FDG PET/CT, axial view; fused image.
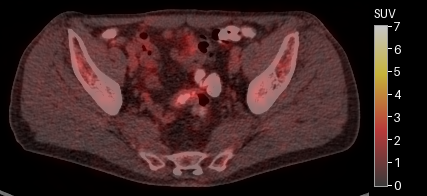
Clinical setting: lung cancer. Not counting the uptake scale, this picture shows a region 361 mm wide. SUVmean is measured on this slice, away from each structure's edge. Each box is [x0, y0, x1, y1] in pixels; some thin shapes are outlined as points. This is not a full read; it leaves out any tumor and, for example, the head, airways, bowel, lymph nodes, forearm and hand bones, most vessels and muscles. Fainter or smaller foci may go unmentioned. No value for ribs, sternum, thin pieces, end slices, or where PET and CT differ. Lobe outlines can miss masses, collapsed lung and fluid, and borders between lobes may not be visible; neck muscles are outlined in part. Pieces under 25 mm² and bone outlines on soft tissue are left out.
The slice passes through the pelvis.
Outlined structures:
Left iliac artery: [231, 46, 241, 54]
Right iliac artery: [125, 43, 133, 54]
Left iliac vein: [228, 55, 240, 73]
Right iliac vein: [127, 55, 136, 70]
Left gluteus maximus: outline 339,109 340,125 323,141 271,154 243,168 230,168 234,155 264,132 295,128; mean SUV 0.5
Right gluteus maximus: outline 27,106 113,135 143,160 146,170 134,171 101,154 39,138 28,122; mean SUV 0.5
Left gluteus medius: [265, 38, 341, 127]; mean SUV 0.6
Right gluteus medius: outline 44,38 49,42 50,68 58,81 84,113 95,117 101,122 99,124 84,116 47,114 25,102 28,63 37,43; mean SUV 0.7
Left gluteus minimus: outline 307,37 317,38 312,73 286,104 279,105 279,97 298,70 301,46; mean SUV 0.7
Right gluteus minimus: outline 56,34 63,37 70,68 96,107 79,99 57,70 53,54; mean SUV 0.7
Left iliopsoas muscle: [239, 20, 295, 74]; mean SUV 0.8
Right iliopsoas muscle: outline 76,23 108,48 118,49 123,54 124,68 120,77 108,76 97,65 74,30; mean SUV 0.9
Left iliac bone: [247, 32, 298, 113]; mean SUV 1.3
Right iliac bone: [68, 29, 121, 114]; mean SUV 1.3
Sacrum: [165, 152, 206, 174] and [208, 149, 232, 170] and [141, 152, 164, 170]; mean SUV 1.0